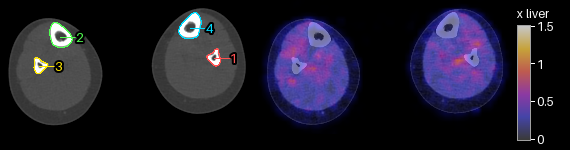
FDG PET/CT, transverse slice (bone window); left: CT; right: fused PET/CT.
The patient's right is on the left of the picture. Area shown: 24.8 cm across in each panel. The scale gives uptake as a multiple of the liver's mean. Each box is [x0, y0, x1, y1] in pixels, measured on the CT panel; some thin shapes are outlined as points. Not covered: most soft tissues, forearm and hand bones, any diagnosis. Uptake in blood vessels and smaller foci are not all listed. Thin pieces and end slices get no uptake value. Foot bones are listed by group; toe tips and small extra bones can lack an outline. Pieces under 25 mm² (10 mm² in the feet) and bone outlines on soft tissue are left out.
The slice passes through the lower legs.
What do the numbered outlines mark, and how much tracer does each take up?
1: left fibula
2: right tibia, mean uptake 0.1 times the liver's
3: right fibula
4: left tibia, mean uptake 0.1 times the liver's